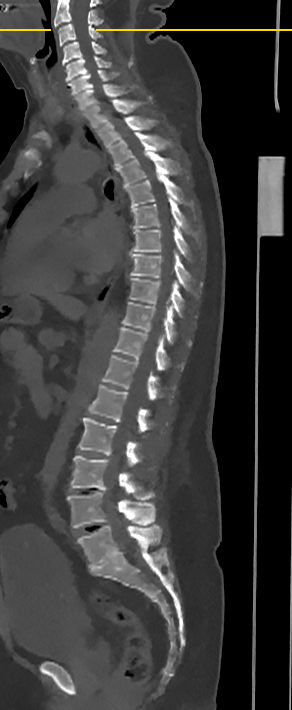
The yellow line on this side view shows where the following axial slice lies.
The slice is at C3.
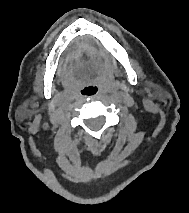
Transverse CT slice, soft-tissue window.
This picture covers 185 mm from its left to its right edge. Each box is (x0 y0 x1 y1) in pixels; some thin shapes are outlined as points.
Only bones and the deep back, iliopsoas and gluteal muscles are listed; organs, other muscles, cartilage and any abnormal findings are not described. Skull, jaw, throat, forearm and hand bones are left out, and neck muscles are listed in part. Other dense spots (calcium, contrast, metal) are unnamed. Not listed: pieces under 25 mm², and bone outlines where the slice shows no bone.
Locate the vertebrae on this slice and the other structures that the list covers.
C3 vertebra: (71 101 120 141)